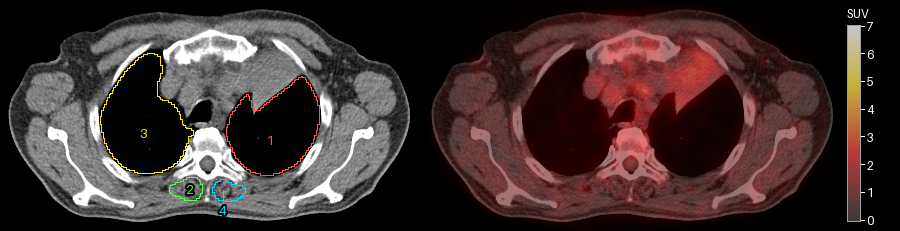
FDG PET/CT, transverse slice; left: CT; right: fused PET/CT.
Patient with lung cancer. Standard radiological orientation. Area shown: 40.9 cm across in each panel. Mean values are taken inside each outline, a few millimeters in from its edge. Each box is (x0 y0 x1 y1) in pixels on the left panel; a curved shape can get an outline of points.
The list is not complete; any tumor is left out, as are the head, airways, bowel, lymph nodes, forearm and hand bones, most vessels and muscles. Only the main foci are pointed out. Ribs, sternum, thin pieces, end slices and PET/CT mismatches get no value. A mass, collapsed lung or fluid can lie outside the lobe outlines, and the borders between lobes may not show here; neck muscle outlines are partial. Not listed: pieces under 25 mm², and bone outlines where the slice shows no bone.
The slice passes through the chest.
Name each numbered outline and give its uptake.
1: left upper lobe, SUVmean 0.5
2: right deep back muscles, SUVmean 0.9
3: right upper lobe, SUVmean 0.6
4: left deep back muscles, SUVmean 0.8
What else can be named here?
Left scapula: outline 367,128 372,129 372,135 354,143 347,162 330,179 329,186 341,198 331,201 325,194 316,193 290,206 292,197 312,190 345,161 354,132
Right scapula: outline 50,127 65,132 69,156 90,183 110,198 127,200 132,205 97,194 92,195 86,204 77,203 73,197 84,188 83,180 69,162 63,143 48,136; SUVmean 1.0
Sternum: (182 29 239 62)
Vertebrae (parts of two levels): (194 128 223 147) and outline 195,151 220,154 222,164 239,174 240,180 235,183 219,173 209,178 189,173 175,180 174,174 192,163
Right ribs: (112 45 148 84) and (90 108 99 141) and (178 146 191 166) and (104 159 136 183)
Left ribs: (274 40 303 69) and (320 96 330 126) and (297 145 320 173) and (224 149 243 174)
There is a focus of increased uptake in the chest, left of the midline (peak SUV 2.9 in this picture), at (275 53 282 67). A focus of increased uptake lies in the chest, left of the midline, at (264 68 272 76); peak SUV 2.9 in this picture.